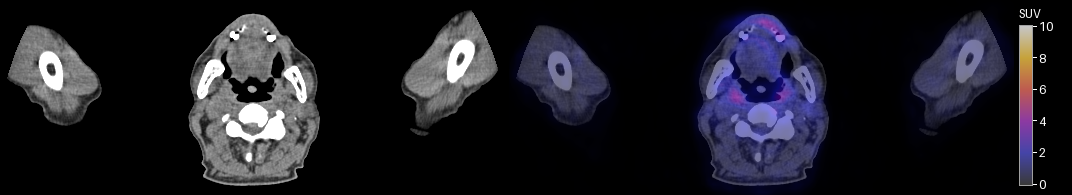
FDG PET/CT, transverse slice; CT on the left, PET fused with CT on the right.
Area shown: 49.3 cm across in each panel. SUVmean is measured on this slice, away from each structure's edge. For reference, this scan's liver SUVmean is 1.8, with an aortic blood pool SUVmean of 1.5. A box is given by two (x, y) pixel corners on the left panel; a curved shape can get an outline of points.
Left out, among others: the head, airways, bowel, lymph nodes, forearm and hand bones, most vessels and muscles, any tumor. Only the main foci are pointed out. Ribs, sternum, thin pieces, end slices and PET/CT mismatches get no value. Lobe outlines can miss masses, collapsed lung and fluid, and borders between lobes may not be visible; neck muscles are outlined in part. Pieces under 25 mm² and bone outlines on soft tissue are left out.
Level of the upper cervical spine.
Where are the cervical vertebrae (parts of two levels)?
At (242, 105)-(265, 121) and (276, 111)-(283, 120) and (239, 112)-(246, 122) and (259, 115)-(281, 128) and (222, 117)-(228, 121) and (227, 122)-(240, 135) and (262, 128)-(284, 138) and (233, 129)-(243, 136) and (244, 132)-(262, 141) and (246, 153)-(251, 160).
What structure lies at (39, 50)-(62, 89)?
Right humerus, SUVmean 0.8.
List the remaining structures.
Left humerus: (447, 38)-(474, 81); SUVmean 0.8
Focal uptake at the level of the upper neck, over 4 cm in front of the spine, near the midline, at (245, 17)-(275, 39): peak SUV 3.9 in this picture. A focus of increased uptake lies at the level of the upper neck, right of the midline, in front of the spine, at (220, 87)-(235, 104); peak SUV 3.9 in this picture. There is a focus of increased uptake at the level of the upper neck, left of the midline, in front of the spine (peak SUV 3.4 in this picture), at (266, 89)-(281, 102).